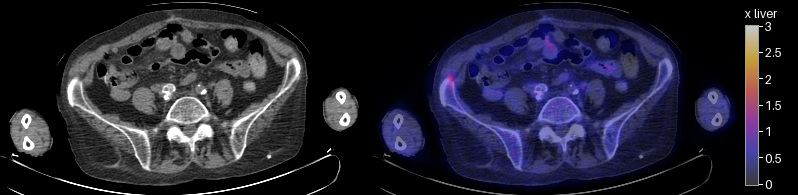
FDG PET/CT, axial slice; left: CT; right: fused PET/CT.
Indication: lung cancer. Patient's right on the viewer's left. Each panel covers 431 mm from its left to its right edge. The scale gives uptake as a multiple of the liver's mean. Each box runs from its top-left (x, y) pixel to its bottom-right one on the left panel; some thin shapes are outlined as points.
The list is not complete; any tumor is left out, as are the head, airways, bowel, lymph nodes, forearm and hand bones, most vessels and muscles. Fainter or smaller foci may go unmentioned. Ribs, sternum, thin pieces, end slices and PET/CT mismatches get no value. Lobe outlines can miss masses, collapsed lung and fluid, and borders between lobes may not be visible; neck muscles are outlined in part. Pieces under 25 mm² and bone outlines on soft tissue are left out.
The slice passes through the pelvis.
Anatomy and uptake:
Left common iliac artery: (195, 84) to (205, 93)
Right iliac artery: (155, 84) to (174, 93)
Left iliac vein: (186, 91) to (193, 95)
Right iliac vein: (162, 93) to (170, 98)
Left deep back muscles: (197, 141) to (230, 166); mean uptake 0.2 times the liver's
Right deep back muscles: (153, 142) to (187, 172); mean uptake 0.2 times the liver's
Right gluteus maximus: (124, 164) to (132, 169)
Left gluteus medius: outline (292, 88) (290, 97) (270, 125) (257, 139) (250, 140) (249, 133) (255, 122); mean uptake 0.3 times the liver's
Right gluteus medius: outline (81, 113) (122, 135) (131, 147) (130, 152) (124, 151) (96, 130); mean uptake 0.3 times the liver's
Left psoas: (213, 81) to (232, 104); mean uptake 0.3 times the liver's
Left iliacus: (242, 104) to (257, 114)
Right psoas: (132, 89) to (154, 112); mean uptake 0.4 times the liver's
Right iliacus: (104, 115) to (123, 122)
Left ilium: outline (292, 59) (297, 60) (299, 65) (297, 78) (252, 122) (246, 133) (242, 153) (236, 158) (230, 138) (234, 123) (263, 107) (279, 92) (285, 81) (287, 63); mean uptake 0.5 times the liver's
Right ilium: outline (75, 78) (81, 83) (83, 98) (94, 111) (113, 123) (145, 132) (150, 154) (148, 169) (142, 167) (131, 142) (120, 130) (69, 103) (68, 85); mean uptake 0.7 times the liver's
Vertebra: (165, 97) to (209, 123) and outline (201, 127) (205, 129) (208, 135) (197, 139) (194, 142) (193, 150) (187, 142) (179, 142) (171, 138) (175, 130) (190, 138); mean uptake 0.6 times the liver's